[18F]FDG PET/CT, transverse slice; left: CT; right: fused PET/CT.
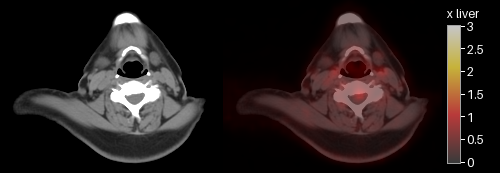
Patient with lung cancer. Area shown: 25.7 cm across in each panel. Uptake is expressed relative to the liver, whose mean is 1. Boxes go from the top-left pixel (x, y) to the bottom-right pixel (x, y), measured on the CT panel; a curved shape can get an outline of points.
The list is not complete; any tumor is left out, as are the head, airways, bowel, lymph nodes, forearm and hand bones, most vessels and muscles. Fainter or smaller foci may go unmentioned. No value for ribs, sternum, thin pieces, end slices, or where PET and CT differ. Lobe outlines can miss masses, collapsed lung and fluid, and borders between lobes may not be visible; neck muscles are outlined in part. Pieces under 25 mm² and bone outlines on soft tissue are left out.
Level of the middle cervical spine.
The cervical vertebrae (parts of two levels) are at (128, 81) to (136, 86) and (111, 82) to (159, 113).